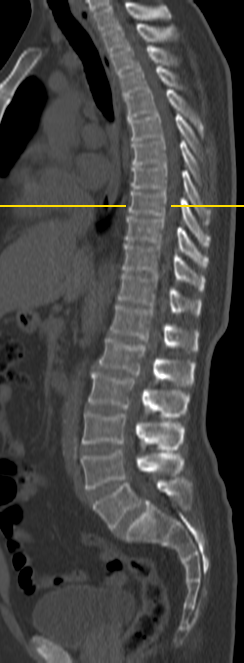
The yellow line on this side view shows where the following axial slice lies.
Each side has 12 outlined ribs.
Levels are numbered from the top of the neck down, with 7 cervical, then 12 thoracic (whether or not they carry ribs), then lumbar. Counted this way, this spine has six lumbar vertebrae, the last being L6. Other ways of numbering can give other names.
The slice is at T9.
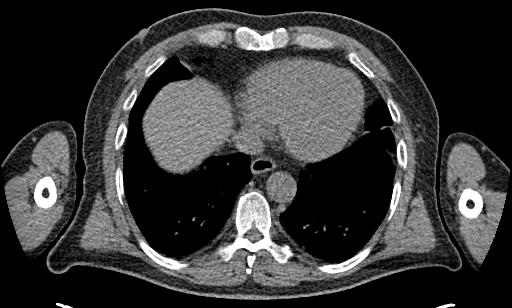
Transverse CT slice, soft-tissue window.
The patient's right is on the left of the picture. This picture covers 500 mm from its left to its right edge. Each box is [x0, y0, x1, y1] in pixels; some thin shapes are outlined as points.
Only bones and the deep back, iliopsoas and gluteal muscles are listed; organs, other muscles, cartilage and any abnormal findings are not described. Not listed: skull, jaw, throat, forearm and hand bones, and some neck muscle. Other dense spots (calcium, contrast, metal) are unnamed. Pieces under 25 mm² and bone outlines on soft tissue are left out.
[{"structure": "part of T8", "location": "[248, 255, 254, 265]"}, {"structure": "T9 vertebra", "location": "[220, 192, 288, 262]"}, {"structure": "left 5th rib", "location": "[351, 55, 373, 77]"}, {"structure": "left 6th rib", "location": "[388, 101, 399, 122]"}, {"structure": "left 7th rib", "location": "[397, 141, 405, 168]"}, {"structure": "left 8th rib", "location": "[388, 183, 399, 220]"}, {"structure": "left 9th rib", "location": "outline 365,250 368,250 367,254 350,268 334,273 318,268 345,263 and [285, 247, 291, 255]"}, {"structure": "right 5th rib", "location": "[146, 58, 163, 76]"}, {"structure": "right 6th rib", "location": "[123, 90, 136, 109]"}, {"structure": "right 7th rib", "location": "[115, 126, 125, 148]"}, {"structure": "right 8th rib", "location": "[117, 169, 122, 203]"}, {"structure": "right 9th rib", "location": "outline 141,243 167,260 179,261 188,265 179,268 161,265 144,251"}, {"structure": "sternum", "location": "[244, 30, 277, 50]"}, {"structure": "left humerus", "location": "[459, 189, 482, 218]"}, {"structure": "right humerus", "location": "[34, 177, 56, 208]"}, {"structure": "left deep back muscles", "location": "[255, 254, 303, 282]"}, {"structure": "right deep back muscles", "location": "[195, 252, 245, 280]"}]